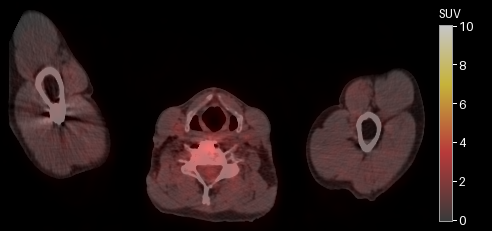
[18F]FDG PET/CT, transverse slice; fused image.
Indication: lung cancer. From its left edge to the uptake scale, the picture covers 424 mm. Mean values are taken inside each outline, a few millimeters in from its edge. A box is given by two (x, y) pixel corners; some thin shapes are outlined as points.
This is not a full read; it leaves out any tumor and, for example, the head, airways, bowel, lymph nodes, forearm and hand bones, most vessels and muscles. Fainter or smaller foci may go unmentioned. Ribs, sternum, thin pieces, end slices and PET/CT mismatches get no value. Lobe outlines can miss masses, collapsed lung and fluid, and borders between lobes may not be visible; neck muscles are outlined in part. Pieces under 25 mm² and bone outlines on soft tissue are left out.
Lower neck.
Outlined structures:
- Left deep back muscles (part): (216, 183)-(241, 204); SUVmean 1.2
- Right deep back muscles (part): (174, 182)-(195, 199); SUVmean 1.2
- Left humerus: (357, 111)-(380, 152); SUVmean 0.5
- Right humerus: (35, 65)-(65, 123); SUVmean 0.7
- Cervical vertebrae (parts of two levels): outline (202, 142) (212, 143) (222, 153) (235, 146) (232, 153) (241, 159) (238, 162) (230, 158) (226, 160) (224, 167) (237, 173) (218, 179) (210, 186) (207, 204) (202, 202) (204, 185) (195, 176) (182, 172) (184, 163) (179, 161) (189, 162) (191, 159) (185, 145) (197, 150) and (225, 163)-(238, 170); SUVmean 2.4